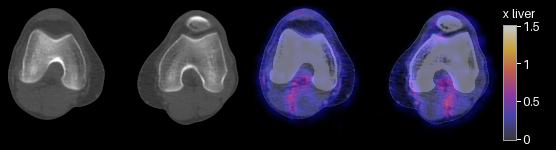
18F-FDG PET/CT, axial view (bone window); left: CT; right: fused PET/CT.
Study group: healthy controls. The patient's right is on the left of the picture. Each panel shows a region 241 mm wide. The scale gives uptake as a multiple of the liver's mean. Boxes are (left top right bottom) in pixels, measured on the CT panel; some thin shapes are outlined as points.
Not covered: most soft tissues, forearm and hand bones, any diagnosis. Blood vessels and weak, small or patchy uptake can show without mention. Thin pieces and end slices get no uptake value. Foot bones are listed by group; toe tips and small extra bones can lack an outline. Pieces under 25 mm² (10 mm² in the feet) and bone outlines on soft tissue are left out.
Knee region.
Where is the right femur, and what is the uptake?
At (19 29 86 90); mean uptake 0.1 times the liver's.
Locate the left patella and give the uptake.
At (185 15 211 31); mean uptake 0.1 times the liver's.
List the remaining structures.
Left femur: (158 32 227 92); mean uptake 0.1 times the liver's